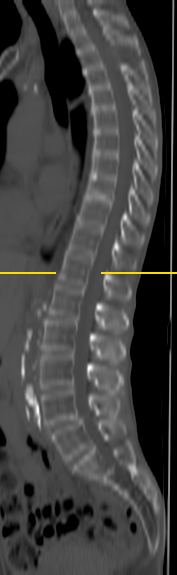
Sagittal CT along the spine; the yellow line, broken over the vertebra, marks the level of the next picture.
The line runs through the body of T12.
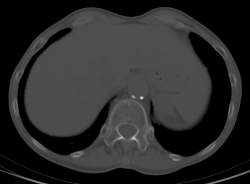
CT, axial slice, bone window.
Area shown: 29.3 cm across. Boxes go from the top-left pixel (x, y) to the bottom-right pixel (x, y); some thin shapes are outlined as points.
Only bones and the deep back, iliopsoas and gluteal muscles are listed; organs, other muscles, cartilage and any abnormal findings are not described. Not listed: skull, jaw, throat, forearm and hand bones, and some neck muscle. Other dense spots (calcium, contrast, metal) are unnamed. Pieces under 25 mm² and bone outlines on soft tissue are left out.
[{"structure": "T12 vertebra", "location": "(105, 99) to (148, 150)"}, {"structure": "left 7th rib", "location": "(214, 46) to (225, 57)"}, {"structure": "left 8th rib", "location": "(229, 73) to (235, 86)"}, {"structure": "left 9th rib", "location": "(228, 103) to (233, 118)"}, {"structure": "left 10th rib", "location": "(201, 142) to (215, 154)"}, {"structure": "left 11th rib", "location": "(169, 154) to (181, 160)"}, {"structure": "left 12th rib", "location": "(148, 128) to (153, 139)"}, {"structure": "right 7th rib", "location": "(33, 41) to (44, 51)"}, {"structure": "right 8th rib", "location": "(16, 70) to (22, 80)"}, {"structure": "right 9th rib", "location": "(13, 99) to (17, 115)"}, {"structure": "right 10th rib", "location": "(31, 138) to (44, 150)"}, {"structure": "right 11th rib", "location": "(71, 151) to (83, 157)"}, {"structure": "right 12th rib", "location": "(100, 126) to (107, 137)"}, {"structure": "left deep back muscles", "location": "(132, 150) to (170, 167)"}, {"structure": "right deep back muscles", "location": "(81, 149) to (119, 164)"}]